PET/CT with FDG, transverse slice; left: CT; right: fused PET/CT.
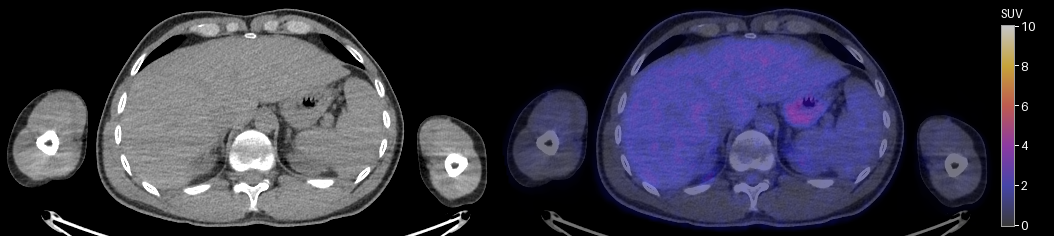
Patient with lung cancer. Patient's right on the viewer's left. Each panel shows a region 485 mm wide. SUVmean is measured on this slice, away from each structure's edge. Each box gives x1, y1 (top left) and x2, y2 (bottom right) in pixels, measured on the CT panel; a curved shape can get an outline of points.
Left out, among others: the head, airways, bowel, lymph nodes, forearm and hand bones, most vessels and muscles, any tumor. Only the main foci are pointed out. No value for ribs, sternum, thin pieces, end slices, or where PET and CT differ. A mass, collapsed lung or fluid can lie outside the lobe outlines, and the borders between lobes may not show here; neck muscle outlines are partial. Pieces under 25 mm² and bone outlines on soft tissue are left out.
Lower chest and upper abdomen.
The right adrenal gland is at x1=217 y1=131 x2=225 y2=146. The right kidney is at x1=201 y1=157 x2=213 y2=172. Liver, x1=123 y1=36 x2=344 y2=187, SUVmean 2.0. Right middle lobe: outline 175,36 180,36 180,39 173,49 146,62 143,66 147,57 166,40. Left upper lobe at outline 323,36 336,40 356,61 345,61 335,55 324,42. The spleen is at x1=295 y1=79 x2=380 y2=176, SUVmean 1.5. Stomach, x1=281 y1=85 x2=331 y2=129, SUVmean 2.7. Aorta x1=255 y1=113 x2=276 y2=132: SUVmean 1.6. Inferior vena cava at x1=217 y1=116 x2=233 y2=130. The left deep back muscles are at x1=260 y1=183 x2=339 y2=216, SUVmean 0.6. Right deep back muscles x1=178 y1=188 x2=247 y2=216: SUVmean 0.6. The left humerus is at x1=445 y1=154 x2=466 y2=176, SUVmean 0.3. Right humerus x1=37 y1=130 x2=58 y2=154: SUVmean 0.3. Vertebrae (parts of two levels) at x1=237 y1=131 x2=267 y2=142 and x1=231 y1=160 x2=271 y2=170 and outline 241,183 252,188 261,183 267,185 267,188 257,195 254,209 251,208 251,200 248,194 237,190 236,187. Right ribs: x1=131 y1=56 x2=143 y2=75 and x1=118 y1=94 x2=125 y2=113 and x1=115 y1=126 x2=120 y2=143 and x1=122 y1=156 x2=130 y2=173 and x1=143 y1=183 x2=158 y2=195 and x1=186 y1=185 x2=207 y2=193. Left ribs at x1=349 y1=48 x2=362 y2=62 and x1=375 y1=81 x2=383 y2=96 and x1=383 y1=112 x2=389 y2=127 and x1=380 y1=140 x2=386 y2=156 and x1=356 y1=168 x2=369 y2=182 and x1=309 y1=180 x2=332 y2=187.